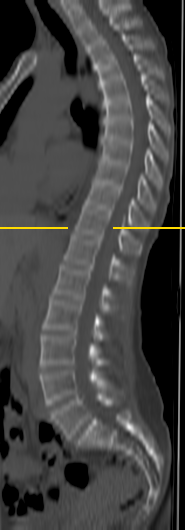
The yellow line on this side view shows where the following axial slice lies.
The line runs through the body of T11.
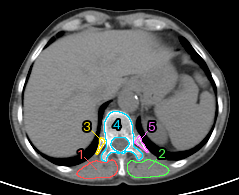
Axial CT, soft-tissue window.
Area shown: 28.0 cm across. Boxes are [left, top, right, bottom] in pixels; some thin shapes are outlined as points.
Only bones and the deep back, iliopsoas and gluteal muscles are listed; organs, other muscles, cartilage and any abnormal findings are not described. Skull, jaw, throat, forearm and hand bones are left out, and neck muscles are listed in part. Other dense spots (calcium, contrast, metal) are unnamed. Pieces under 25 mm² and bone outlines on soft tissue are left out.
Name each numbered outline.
1: right deep back muscles
2: left deep back muscles
3: right 11th rib
4: T11 vertebra
5: left 11th rib
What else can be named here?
Part of T10: [119, 160, 124, 174]
Left 6th rib: [193, 45, 204, 57]
Left 7th rib: [212, 73, 218, 86]
Left 8th rib: [218, 97, 221, 110]
Left 9th rib: [205, 129, 215, 146]
Left 10th rib: [173, 160, 186, 166]
Right 6th rib: [32, 45, 42, 60]
Right 7th rib: [18, 78, 24, 92]
Right 8th rib: [18, 107, 21, 122]
Right 9th rib: [25, 139, 35, 155]
Right 10th rib: [57, 166, 71, 171]